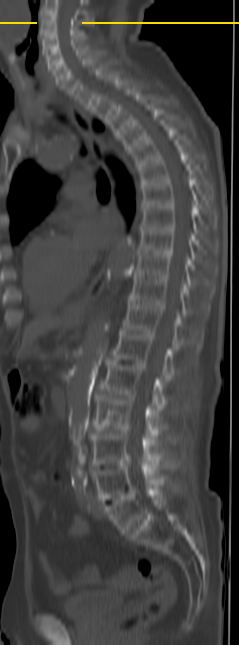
The yellow line on this side view shows where the following axial slice lies.
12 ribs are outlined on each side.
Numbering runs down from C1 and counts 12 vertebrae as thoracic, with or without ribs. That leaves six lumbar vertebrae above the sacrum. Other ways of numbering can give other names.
Level: C3.
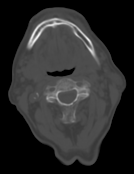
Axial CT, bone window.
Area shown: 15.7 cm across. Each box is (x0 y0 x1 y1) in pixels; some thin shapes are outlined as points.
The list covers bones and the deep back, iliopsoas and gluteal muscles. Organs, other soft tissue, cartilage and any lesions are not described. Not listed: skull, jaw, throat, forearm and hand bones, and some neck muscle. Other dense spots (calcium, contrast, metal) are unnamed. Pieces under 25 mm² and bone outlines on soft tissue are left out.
Part of C2 at (62 105 75 123). C3 at (44 78 89 107).